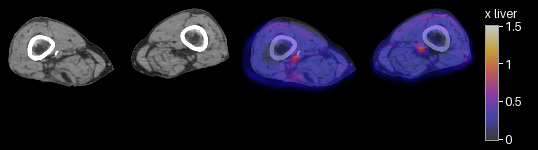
18F-FDG PET/CT, transverse slice; CT on the left, PET fused with CT on the right.
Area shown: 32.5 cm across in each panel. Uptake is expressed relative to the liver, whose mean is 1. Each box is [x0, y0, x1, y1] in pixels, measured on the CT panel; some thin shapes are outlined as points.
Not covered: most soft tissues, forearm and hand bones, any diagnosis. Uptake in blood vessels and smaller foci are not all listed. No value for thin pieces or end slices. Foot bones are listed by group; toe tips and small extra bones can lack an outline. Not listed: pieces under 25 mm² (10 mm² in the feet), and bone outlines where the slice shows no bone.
Thigh level.
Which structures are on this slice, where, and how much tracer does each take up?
The left femur is at [181, 25, 207, 51], mean uptake 0.2 times the liver's. The right femur is at [27, 35, 54, 60], mean uptake 0.2 times the liver's.